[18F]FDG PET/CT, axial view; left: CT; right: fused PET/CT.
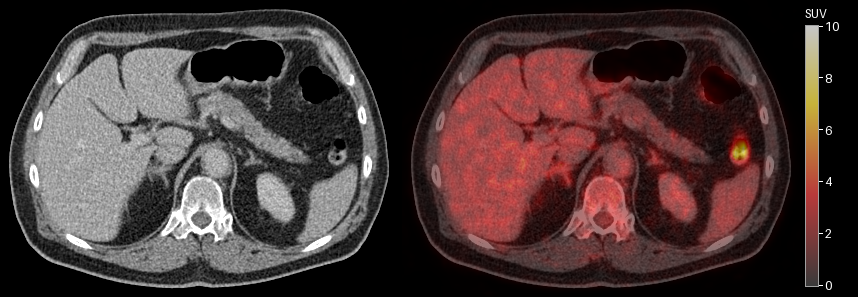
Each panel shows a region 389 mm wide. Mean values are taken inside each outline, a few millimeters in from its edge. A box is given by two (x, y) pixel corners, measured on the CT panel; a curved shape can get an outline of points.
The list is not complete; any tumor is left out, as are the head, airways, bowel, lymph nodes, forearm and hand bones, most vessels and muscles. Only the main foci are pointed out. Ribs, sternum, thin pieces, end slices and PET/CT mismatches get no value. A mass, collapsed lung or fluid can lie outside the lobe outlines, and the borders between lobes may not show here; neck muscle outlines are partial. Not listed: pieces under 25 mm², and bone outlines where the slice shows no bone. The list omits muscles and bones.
Abdominal level.
Left adrenal gland: (245, 150)-(259, 166). Right adrenal gland at (148, 165)-(170, 186). Left kidney, (256, 173)-(293, 221), SUVmean 2.5. The liver is at (36, 48)-(192, 240), SUVmean 2.6. Pancreas outline (217, 90) (238, 99) (256, 121) (303, 151) (307, 160) (288, 161) (283, 156) (260, 149) (248, 140) (229, 116) (200, 109) (197, 103) (200, 97): SUVmean 1.7. Spleen (299, 165)-(356, 241): SUVmean 2.2. The stomach is at (184, 39)-(289, 93), SUVmean 0.5. The aorta is at (202, 148)-(230, 176), SUVmean 2.1. The inferior vena cava is at (156, 144)-(184, 163), SUVmean 2.1. The portal and splenic vein is at (130, 131)-(153, 146) and (219, 116)-(238, 130), SUVmean 1.9.
There is also increased uptake at (329, 140)-(346, 160) (peak SUV 8.2 in this picture), outside the named organs.